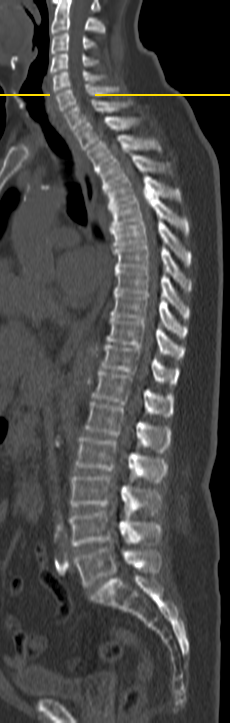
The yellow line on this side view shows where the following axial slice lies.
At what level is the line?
Level: C6.
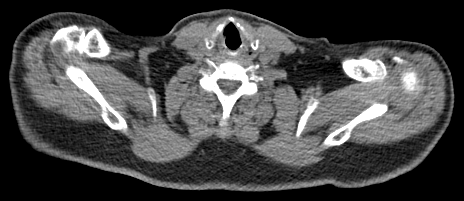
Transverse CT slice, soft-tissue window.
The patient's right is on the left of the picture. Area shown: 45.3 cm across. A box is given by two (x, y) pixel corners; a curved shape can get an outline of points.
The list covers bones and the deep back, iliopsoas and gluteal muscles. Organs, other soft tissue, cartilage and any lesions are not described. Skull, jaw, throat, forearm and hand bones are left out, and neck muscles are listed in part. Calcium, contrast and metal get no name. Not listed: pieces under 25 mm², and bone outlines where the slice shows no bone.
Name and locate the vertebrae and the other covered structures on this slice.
[{"structure": "C6", "location": "outline (207, 61) (216, 66) (235, 64) (244, 69) (258, 66) (253, 71) (247, 69) (244, 72) (250, 84) (254, 82) (251, 76) (261, 78) (255, 83) (256, 91) (239, 95) (223, 123) (221, 101) (212, 89) (201, 85) (204, 77) (201, 70) (207, 70) (210, 75) (216, 71)"}, {"structure": "left clavicle", "location": "(342, 59)-(386, 82)"}, {"structure": "right clavicle", "location": "(83, 29)-(110, 56)"}, {"structure": "left humerus", "location": "(396, 63)-(420, 97)"}, {"structure": "left scapula", "location": "outline (375, 103) (385, 103) (386, 109) (373, 118) (357, 123) (339, 144) (323, 144) (328, 135) and (297, 105)-(315, 136) and (396, 58)-(406, 66)"}, {"structure": "right scapula", "location": "outline (73, 25) (85, 34) (83, 52) (78, 56) (84, 72) (107, 103) (124, 119) (126, 130) (111, 127) (103, 117) (100, 104) (78, 86) (53, 57) (52, 39) (59, 30)"}, {"structure": "left paraspinal muscles (part)", "location": "(234, 99)-(264, 135)"}, {"structure": "right paraspinal muscles (part)", "location": "(185, 96)-(215, 128)"}]